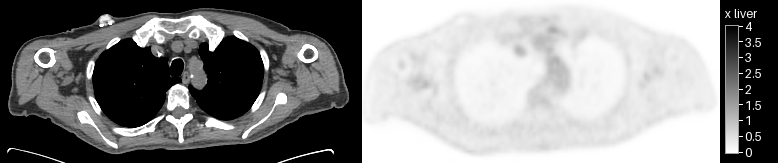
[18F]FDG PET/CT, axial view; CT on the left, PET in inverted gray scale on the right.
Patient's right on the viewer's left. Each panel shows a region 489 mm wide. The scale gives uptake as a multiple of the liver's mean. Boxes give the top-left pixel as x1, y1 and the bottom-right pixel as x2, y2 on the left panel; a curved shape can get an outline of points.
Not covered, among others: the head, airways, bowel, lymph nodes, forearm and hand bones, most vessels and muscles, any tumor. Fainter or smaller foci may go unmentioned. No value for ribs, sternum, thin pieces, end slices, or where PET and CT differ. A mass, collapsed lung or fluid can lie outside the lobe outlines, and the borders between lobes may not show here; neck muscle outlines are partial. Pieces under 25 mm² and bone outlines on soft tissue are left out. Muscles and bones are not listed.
Thoracic level.
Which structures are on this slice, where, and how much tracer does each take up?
| Structure | Location | Uptake |
|---|---|---|
| left lower lobe | x1=203 y1=108 x2=242 y2=118 | - |
| left upper lobe | x1=188 y1=40 x2=262 y2=111 | mean uptake 0.2 times the liver's |
| right upper lobe | x1=93 y1=41 x2=179 y2=126 | mean uptake 0.2 times the liver's |
| aorta | x1=195 y1=71 x2=201 y2=81 | - |